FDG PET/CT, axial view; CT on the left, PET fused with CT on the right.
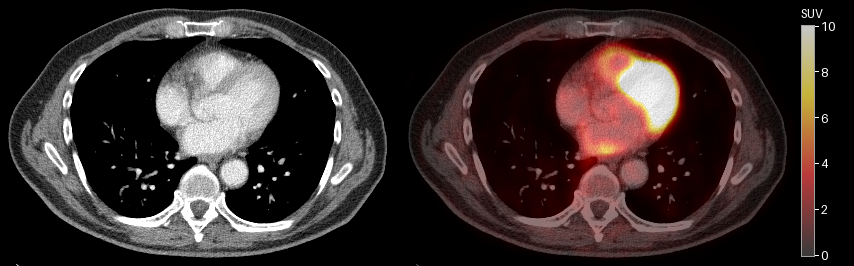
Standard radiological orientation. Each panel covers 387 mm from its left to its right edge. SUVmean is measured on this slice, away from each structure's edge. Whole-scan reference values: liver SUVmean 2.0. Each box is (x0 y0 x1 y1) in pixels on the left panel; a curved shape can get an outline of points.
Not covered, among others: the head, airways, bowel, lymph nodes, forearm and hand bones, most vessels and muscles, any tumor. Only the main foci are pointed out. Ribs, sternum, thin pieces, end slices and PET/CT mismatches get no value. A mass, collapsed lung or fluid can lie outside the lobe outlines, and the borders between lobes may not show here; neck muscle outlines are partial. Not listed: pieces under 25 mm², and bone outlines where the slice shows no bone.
Chest.
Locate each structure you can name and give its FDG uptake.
The left lower lobe is at (226 118 334 222), SUVmean 0.6, well below the liver. Right lower lobe, (70 98 195 217), SUVmean 0.7, well below the liver. The right middle lobe is at (73 37 203 123), SUVmean 0.4, well below the liver. Left upper lobe, outline 249,38 285,44 314,64 334,104 334,119 304,120 277,136 266,136 279,114 283,96 281,80 275,69 258,54 223,42, SUVmean 0.5, well below the liver. Myocardium, outline 246,61 268,63 282,87 277,113 258,133 249,133 247,127 263,114 269,103 269,83 260,71 252,71 235,93 215,91 227,75, above SUV 10, the top of the scale. The left atrium is at (179 114 246 153), SUVmean 3.0, above the liver. The right atrium is at (152 74 189 125), SUVmean 2.2, similar to the liver. Left ventricle, (213 72 269 128), above SUV 10, the top of the scale. Right ventricle (181 49 245 90): SUVmean 4.3, well above the liver. Aorta (221 160 248 185) and (192 98 211 117): SUVmean 1.7, similar to the liver. The left deep back muscles are at (204 224 246 243), SUVmean 1.0. Right deep back muscles (153 221 192 242): SUVmean 0.9. The left scapula is at (331 164 351 184). The right scapula is at (45 143 66 174). Sternum: (182 22 218 35). The vertebrae (parts of three levels) are at (189 166 217 182) and (181 203 192 216) and (204 204 217 217) and (184 215 211 231) and (195 234 202 240). The right ribs are at (70 64 85 82) and (62 92 71 106) and (64 120 71 143) and (73 154 91 193) and outline 176,192 181,199 181,206 162,223 136,225 118,219 157,215 173,203. Left ribs at (315 60 329 77) and (332 89 342 105) and (333 121 340 143) and (316 158 332 194) and outline 221,195 226,207 242,220 258,224 291,222 277,230 240,230 218,211 217,201.